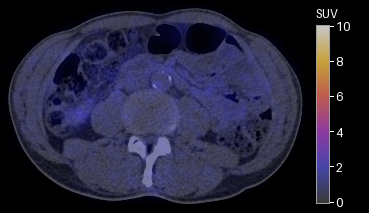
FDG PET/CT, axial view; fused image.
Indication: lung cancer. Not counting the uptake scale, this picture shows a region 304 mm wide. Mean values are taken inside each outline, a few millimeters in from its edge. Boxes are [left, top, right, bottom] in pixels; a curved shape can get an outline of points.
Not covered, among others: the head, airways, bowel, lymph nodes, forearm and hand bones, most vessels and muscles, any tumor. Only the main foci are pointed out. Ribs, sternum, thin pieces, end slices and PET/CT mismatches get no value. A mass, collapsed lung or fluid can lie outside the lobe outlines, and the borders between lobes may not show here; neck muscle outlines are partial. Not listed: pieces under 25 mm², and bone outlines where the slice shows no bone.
Abdomen.
[{"structure": "right kidney", "location": "[71, 103, 90, 124]"}, {"structure": "liver", "location": "[45, 74, 51, 87]"}, {"structure": "aorta", "location": "[151, 72, 171, 88]", "uptake": "SUVmean 1.2"}, {"structure": "inferior vena cava", "location": "[126, 76, 147, 88]"}, {"structure": "left deep back muscles", "location": "[156, 149, 218, 192]", "uptake": "SUVmean 0.7"}, {"structure": "right deep back muscles", "location": "[77, 148, 141, 188]", "uptake": "SUVmean 0.7"}, {"structure": "left psoas", "location": "[180, 99, 207, 138]", "uptake": "SUVmean 0.8"}, {"structure": "right psoas", "location": "[91, 92, 124, 135]", "uptake": "SUVmean 0.9"}, {"structure": "vertebrae (parts of two levels)", "location": "[128, 136, 136, 150] and [159, 137, 170, 152] and [132, 142, 144, 156] and outline 159,142 164,146 165,153 157,156 151,163 151,182 150,185 146,185 143,182 146,157 154,152 154,148"}]